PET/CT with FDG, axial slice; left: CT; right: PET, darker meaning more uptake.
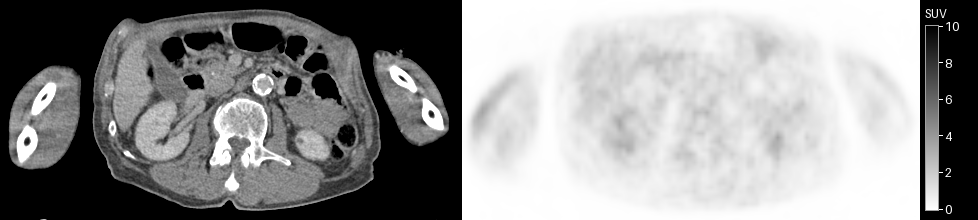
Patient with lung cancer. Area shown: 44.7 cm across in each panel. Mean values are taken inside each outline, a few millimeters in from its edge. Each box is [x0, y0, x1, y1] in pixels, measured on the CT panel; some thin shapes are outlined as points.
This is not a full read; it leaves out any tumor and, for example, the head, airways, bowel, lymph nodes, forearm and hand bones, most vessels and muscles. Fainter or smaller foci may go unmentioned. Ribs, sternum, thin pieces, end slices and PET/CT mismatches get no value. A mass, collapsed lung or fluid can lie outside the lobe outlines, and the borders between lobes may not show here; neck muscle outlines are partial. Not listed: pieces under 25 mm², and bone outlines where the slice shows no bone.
The slice passes through the abdomen.
Outlined structures:
- Gallbladder: [148, 38, 159, 51]
- Left kidney: [296, 131, 329, 159]; SUVmean about 2.4
- Right kidney: [136, 101, 188, 159]; SUVmean about 2.1
- Liver: [112, 40, 151, 130]; SUVmean about 1.8
- Pancreas: [202, 58, 239, 77]; SUVmean about 1.6
- Stomach: [228, 23, 275, 48]; SUVmean about 0.5
- Aorta: [253, 74, 273, 94]; SUVmean about 1.4
- Inferior vena cava: [208, 75, 233, 94]; SUVmean about 1.2
- Left deep back muscles: [240, 161, 313, 202]; SUVmean about 1.0
- Right deep back muscles: [154, 160, 225, 197]; SUVmean about 0.7
- Left psoas: [268, 108, 287, 150]; SUVmean about 1.0
- Right psoas: [191, 112, 208, 147]; SUVmean about 0.7
- Vertebrae (parts of two levels): [209, 98, 288, 165] and [220, 151, 230, 164] and [242, 154, 248, 165] and [225, 175, 238, 190]; SUVmean about 1.7
- Right ribs: [109, 121, 115, 134] and [123, 151, 133, 157]